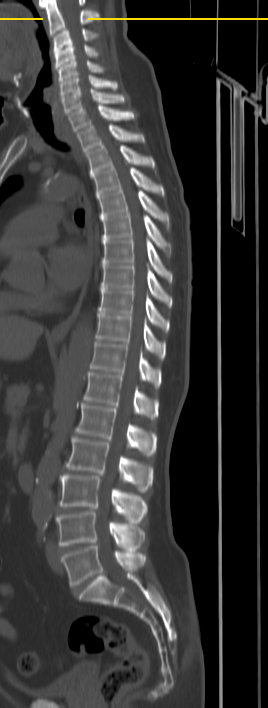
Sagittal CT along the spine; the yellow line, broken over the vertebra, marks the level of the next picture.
The line crosses the C2 vertebral body.
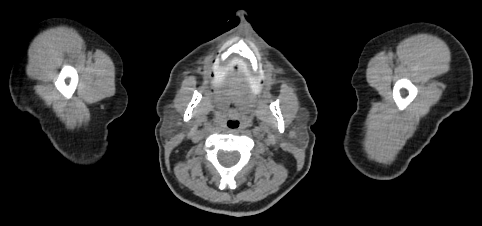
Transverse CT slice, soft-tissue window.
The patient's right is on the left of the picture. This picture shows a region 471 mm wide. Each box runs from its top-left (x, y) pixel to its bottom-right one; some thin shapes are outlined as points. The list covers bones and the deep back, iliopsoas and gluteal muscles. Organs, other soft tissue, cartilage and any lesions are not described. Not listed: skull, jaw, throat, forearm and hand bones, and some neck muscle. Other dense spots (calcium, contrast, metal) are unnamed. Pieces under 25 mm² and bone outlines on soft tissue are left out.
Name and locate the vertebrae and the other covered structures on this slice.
| Structure | Location |
|---|---|
| C2 vertebra | (206, 135) to (253, 188) |
| left humerus | (393, 78) to (416, 109) |
| right humerus | (56, 65) to (77, 97) |